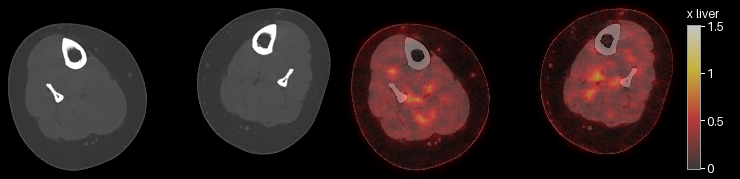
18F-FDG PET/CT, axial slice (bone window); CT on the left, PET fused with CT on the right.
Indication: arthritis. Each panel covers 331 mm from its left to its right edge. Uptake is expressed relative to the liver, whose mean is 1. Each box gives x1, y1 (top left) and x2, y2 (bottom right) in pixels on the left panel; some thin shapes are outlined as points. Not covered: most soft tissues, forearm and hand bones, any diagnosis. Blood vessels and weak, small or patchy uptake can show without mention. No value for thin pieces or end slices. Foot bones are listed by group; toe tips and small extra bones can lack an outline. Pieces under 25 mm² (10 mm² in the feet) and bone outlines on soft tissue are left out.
The slice passes through the lower legs.
Left fibula at x1=277 y1=68 x2=293 y2=87. The right fibula is at x1=47 y1=83 x2=63 y2=102. Left tibia x1=251 y1=23 x2=278 y2=55: mean uptake 0.1 times the liver's. Right tibia x1=61 y1=37 x2=86 y2=70: mean uptake 0.1 times the liver's.